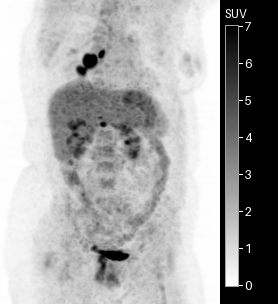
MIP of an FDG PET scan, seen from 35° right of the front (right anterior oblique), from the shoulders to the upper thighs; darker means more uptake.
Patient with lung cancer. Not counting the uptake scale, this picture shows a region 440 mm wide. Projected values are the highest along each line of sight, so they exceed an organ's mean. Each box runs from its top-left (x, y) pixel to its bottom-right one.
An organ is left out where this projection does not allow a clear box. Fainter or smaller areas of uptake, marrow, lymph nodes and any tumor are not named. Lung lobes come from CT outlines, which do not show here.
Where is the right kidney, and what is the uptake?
At (60, 111) to (94, 162); peak above SUV 7, the top of the scale.
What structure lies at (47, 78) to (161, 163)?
Liver, projected value about SUV 3.7.
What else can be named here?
Left kidney: (113, 116) to (147, 162); peak above SUV 7, the top of the scale
Urinary bladder: (90, 245) to (134, 264); peak above SUV 7, the top of the scale
Focal uptake in the chest, right of the midline, at (74, 53) to (98, 76): peak above SUV 7, the top of the scale. There is a focus of increased uptake in the chest, near the midline (peak above SUV 7, the top of the scale), at (97, 48) to (105, 58).
Further increased uptake at (97, 255) to (107, 276), (99, 121) to (107, 127) and (107, 273) to (114, 280) (brightest of these: peak above SUV 7, the top of the scale) lies outside the named organs, though on this projection it may overlap them.